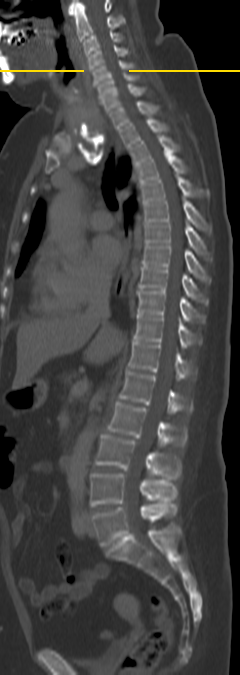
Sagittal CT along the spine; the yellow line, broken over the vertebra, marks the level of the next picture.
The line runs through the body of C5.
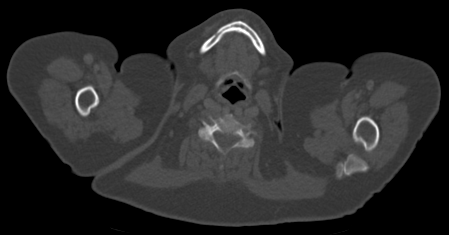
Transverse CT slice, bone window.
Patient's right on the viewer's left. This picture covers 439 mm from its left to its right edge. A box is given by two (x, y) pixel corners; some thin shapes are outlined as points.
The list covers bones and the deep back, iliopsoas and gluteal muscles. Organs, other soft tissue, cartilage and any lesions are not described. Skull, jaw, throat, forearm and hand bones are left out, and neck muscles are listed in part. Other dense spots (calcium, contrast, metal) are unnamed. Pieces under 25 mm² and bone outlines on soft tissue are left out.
C5 vertebra at (198, 117)-(254, 154). The left clavicle is at (335, 163)-(345, 177). Left humerus: (352, 116)-(379, 153). The right humerus is at (75, 86)-(98, 117). The left scapula is at (344, 153)-(368, 175). Left deep back muscles (part): (231, 155)-(247, 172). The right deep back muscles (part) are at (195, 159)-(205, 166).